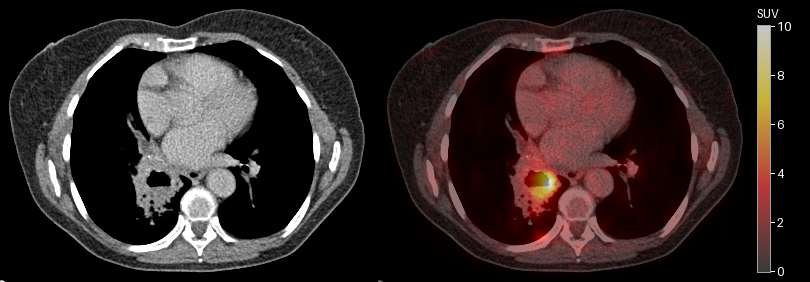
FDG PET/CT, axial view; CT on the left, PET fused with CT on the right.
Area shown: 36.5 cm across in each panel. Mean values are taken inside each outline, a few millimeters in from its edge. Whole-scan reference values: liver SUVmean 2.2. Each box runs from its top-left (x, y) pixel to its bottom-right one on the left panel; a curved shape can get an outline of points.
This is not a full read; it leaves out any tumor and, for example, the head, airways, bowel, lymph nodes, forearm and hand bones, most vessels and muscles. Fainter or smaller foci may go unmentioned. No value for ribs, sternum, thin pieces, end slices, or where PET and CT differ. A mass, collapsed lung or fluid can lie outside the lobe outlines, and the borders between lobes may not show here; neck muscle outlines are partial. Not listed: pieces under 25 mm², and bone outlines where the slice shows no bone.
The slice passes through the chest.
[{"structure": "left lower lobe", "location": "(219, 143) to (312, 237)", "uptake": "SUVmean 0.6, well below the liver"}, {"structure": "right lower lobe", "location": "(71, 154) to (176, 244) and (167, 177) to (190, 211)", "uptake": "SUVmean 0.7 away from the focus, well below the liver"}, {"structure": "right middle lobe", "location": "(71, 49) to (163, 187) and (130, 164) to (135, 173)", "uptake": "SUVmean 0.5, well below the liver"}, {"structure": "left upper lobe", "location": "outline (230, 41) (239, 41) (280, 66) (292, 83) (306, 106) (312, 167) (305, 165) (303, 159) (287, 148) (236, 144) (253, 125) (259, 104) (257, 88) (238, 65) (199, 48)", "uptake": "SUVmean 0.3, well below the liver"}, {"structure": "right upper lobe", "location": "(83, 161) to (112, 190) and (153, 52) to (163, 56)"}, {"structure": "myocardium", "location": "(205, 81) to (256, 130)", "uptake": "SUVmean 1.7, below the liver"}, {"structure": "left atrium", "location": "(165, 115) to (227, 165)", "uptake": "SUVmean 1.7, below the liver"}, {"structure": "right atrium", "location": "(137, 68) to (167, 131)", "uptake": "SUVmean 1.6, below the liver"}, {"structure": "left ventricle", "location": "(205, 105) to (224, 120)"}, {"structure": "right ventricle", "location": "(171, 55) to (235, 94)", "uptake": "SUVmean 1.4, below the liver"}, {"structure": "aorta", "location": "(160, 89) to (198, 117) and (207, 169) to (236, 197)", "uptake": "SUVmean 1.9, similar to the liver"}, {"structure": "left deep back muscles", "location": "(205, 242) to (246, 259)", "uptake": "SUVmean 1.0"}, {"structure": "right deep back muscles", "location": "(164, 242) to (195, 259)", "uptake": "SUVmean 1.0"}, {"structure": "left scapula", "location": "(330, 142) to (340, 170)"}, {"structure": "right scapula", "location": "(49, 161) to (59, 194)"}, {"structure": "sternum", "location": "(162, 38) to (195, 50)"}, {"structure": "vertebrae (parts of two levels)", "location": "(184, 225) to (193, 236) and (204, 228) to (215, 237) and (185, 235) to (215, 254)"}, {"structure": "right ribs", "location": "(87, 46) to (121, 80) and (68, 95) to (78, 116) and (63, 135) to (70, 160) and (71, 185) to (87, 219) and outline (180, 216) (184, 222) (182, 229) (167, 245) (152, 250) (131, 248) (161, 240) (174, 229)"}, {"structure": "left ribs", "location": "(259, 51) to (281, 65) and (297, 88) to (309, 107) and (313, 135) to (318, 160) and (282, 198) to (309, 236) and (213, 217) to (234, 241)"}]
Focal uptake in the chest, right of the midline, next to the right lower lobe, at (145, 159) to (181, 214): peak above SUV 10, the top of the scale. Focal uptake at the edge of the right lower lobe, at (158, 233) to (167, 240): peak SUV 4.2 in this picture.